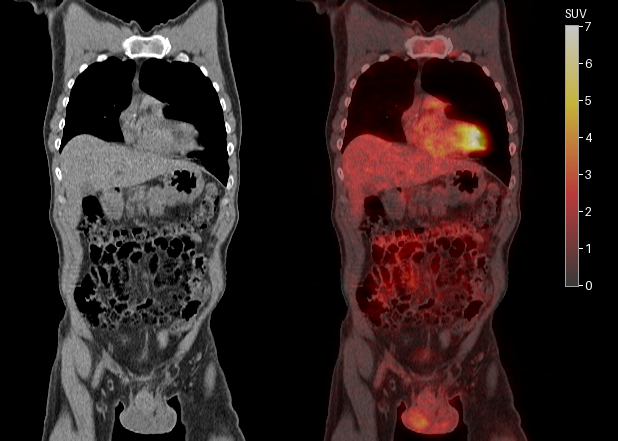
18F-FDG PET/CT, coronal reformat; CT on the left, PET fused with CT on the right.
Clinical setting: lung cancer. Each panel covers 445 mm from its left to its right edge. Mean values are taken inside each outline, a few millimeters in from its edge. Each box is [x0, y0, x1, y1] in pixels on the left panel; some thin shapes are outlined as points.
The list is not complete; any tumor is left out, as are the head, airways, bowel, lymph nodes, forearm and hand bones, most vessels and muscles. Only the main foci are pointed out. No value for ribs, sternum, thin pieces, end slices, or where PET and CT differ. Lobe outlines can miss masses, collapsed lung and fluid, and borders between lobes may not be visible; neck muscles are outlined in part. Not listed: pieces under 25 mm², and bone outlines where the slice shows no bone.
The plane lies in the front part of the trunk.
Structures:
- Gallbladder: [80, 182, 96, 196]; SUVmean about 1.4, below the liver
- Liver: [60, 135, 191, 226]; SUVmean about 2.0
- Left lower lobe: [204, 163, 226, 183]
- Right middle lobe: [61, 92, 129, 145]; SUVmean about 0.5, well below the liver
- Left upper lobe: [139, 60, 228, 168]; SUVmean about 0.2, well below the liver
- Right upper lobe: [70, 58, 135, 100]; SUVmean about 0.4, well below the liver
- Pancreas: [131, 186, 163, 213] and [126, 206, 133, 213]; SUVmean about 1.0, below the liver
- Stomach: [163, 167, 204, 205] and [103, 193, 122, 219] and [133, 188, 144, 192]; SUVmean about 0.8, below the liver
- Myocardium: [179, 122, 203, 145]; SUVmean about 5.9, well above the liver
- Right atrium: [119, 105, 133, 138] and [134, 128, 136, 132]; SUVmean about 1.8, similar to the liver
- Right ventricle: [134, 98, 194, 153]; SUVmean about 2.8, above the liver
- Right femoral artery: [93, 364, 100, 384]
- Right iliopsoas: [68, 340, 90, 374]; SUVmean about 0.6
- Sternum: [126, 36, 165, 57]
- Right ribs: [98, 56, 106, 61] and [80, 64, 86, 72] and [68, 79, 74, 87] and [63, 98, 67, 106] and [59, 120, 64, 128] and [54, 139, 59, 149] and [56, 167, 60, 179]
- Left ribs: [180, 54, 187, 61] and [200, 68, 206, 76] and [213, 83, 217, 91] and [220, 99, 224, 110] and [225, 124, 229, 132] and [227, 144, 232, 155] and [227, 176, 232, 187]